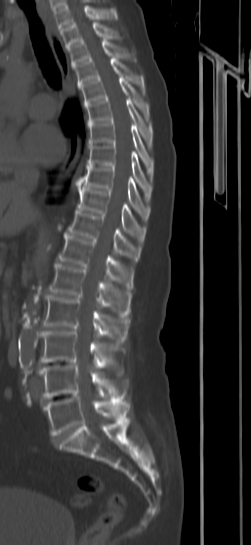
CT, curved sagittal reformat along the spine, bone window.
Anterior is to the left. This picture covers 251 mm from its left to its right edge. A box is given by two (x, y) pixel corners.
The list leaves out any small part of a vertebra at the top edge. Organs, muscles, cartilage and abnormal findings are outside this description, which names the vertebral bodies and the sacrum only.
Vertebral levels from the top down:
- T1: (55, 9)-(71, 24)
- T2: (62, 27)-(79, 44)
- T3: (69, 45)-(88, 61)
- T4: (75, 63)-(97, 80)
- T5: (81, 81)-(104, 100)
- T6: (87, 101)-(111, 121)
- T7: (90, 124)-(115, 142)
- T8: (90, 146)-(115, 165)
- T9: (85, 169)-(113, 188)
- T10: (80, 189)-(109, 213)
- T11: (72, 214)-(103, 238)
- T12: (62, 237)-(93, 264)
- L1: (52, 267)-(85, 294)
- L2: (46, 298)-(78, 325)
- L3: (43, 331)-(76, 361)
- L4: (42, 365)-(77, 397)
- L5: (47, 397)-(83, 433)
- Sacrum and coccyx: (60, 421)-(158, 530)